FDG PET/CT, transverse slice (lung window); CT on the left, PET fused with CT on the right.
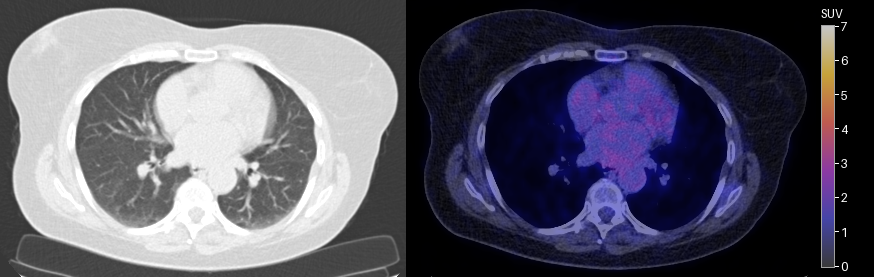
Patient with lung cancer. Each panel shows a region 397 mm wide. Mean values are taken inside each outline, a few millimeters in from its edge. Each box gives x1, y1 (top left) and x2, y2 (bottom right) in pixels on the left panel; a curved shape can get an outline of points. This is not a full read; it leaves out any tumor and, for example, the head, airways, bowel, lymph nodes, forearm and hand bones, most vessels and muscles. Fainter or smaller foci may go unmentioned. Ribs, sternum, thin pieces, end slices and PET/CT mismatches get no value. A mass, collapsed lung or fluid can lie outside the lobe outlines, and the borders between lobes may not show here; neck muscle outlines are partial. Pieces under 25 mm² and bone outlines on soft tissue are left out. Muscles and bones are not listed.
Thoracic level.
Anatomy and uptake:
Left lower lobe: x1=217 y1=159 x2=310 y2=228; SUVmean about 0.6
Right lower lobe: x1=79 y1=143 x2=190 y2=227; SUVmean about 0.5
Right middle lobe: x1=76 y1=60 x2=193 y2=158; SUVmean about 0.5
Left upper lobe: x1=244 y1=63 x2=317 y2=165; SUVmean about 0.5
Myocardium: x1=228 y1=96 x2=266 y2=135
Left atrium: x1=177 y1=123 x2=238 y2=162; SUVmean about 1.7
Right atrium: x1=157 y1=79 x2=187 y2=128; SUVmean about 1.8
Right ventricle: x1=190 y1=65 x2=252 y2=102; SUVmean about 1.6
Aorta: x1=208 y1=165 x2=236 y2=193 and x1=190 y1=96 x2=213 y2=116; SUVmean about 1.7